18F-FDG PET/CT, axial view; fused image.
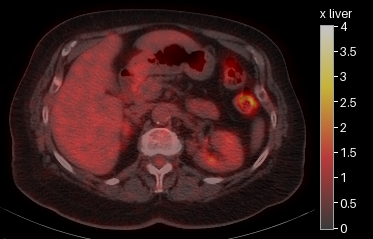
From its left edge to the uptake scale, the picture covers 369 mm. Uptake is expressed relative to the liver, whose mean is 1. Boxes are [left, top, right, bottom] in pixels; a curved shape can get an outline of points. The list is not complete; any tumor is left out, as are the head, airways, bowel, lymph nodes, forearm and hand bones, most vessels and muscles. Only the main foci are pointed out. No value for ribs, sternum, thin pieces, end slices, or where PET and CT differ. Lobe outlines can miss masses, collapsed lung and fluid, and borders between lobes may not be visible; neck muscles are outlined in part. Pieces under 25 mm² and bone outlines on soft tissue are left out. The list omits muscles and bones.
Abdominal level.
Right adrenal: [123, 120, 129, 135] and [132, 115, 138, 122]. Gallbladder at [109, 78, 115, 90]. Left kidney, [187, 131, 242, 172], about 1.1 x liver. Liver, [50, 35, 123, 175] and [134, 30, 199, 52], mean uptake on this slice 1.0 times the whole liver's mean. Pancreas, [137, 77, 165, 100], about 0.8 x liver. Spleen at [251, 118, 264, 153]. Stomach with its contents, [128, 44, 214, 80], about 0.7 x liver. Aorta [152, 105, 169, 123]: about 0.8 x liver. IVC at [130, 103, 146, 113].